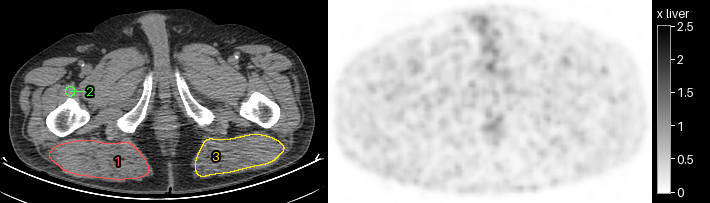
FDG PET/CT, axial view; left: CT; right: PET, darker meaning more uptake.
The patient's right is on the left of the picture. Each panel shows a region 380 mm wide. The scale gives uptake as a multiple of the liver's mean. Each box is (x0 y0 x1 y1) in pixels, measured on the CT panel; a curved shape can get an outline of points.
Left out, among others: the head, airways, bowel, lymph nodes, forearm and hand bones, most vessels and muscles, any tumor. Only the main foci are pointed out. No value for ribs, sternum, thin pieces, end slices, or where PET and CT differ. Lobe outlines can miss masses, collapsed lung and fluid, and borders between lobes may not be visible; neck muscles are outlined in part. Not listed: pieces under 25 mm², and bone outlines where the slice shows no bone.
Pelvic level.
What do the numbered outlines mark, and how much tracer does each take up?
1: right gluteus maximus, mean uptake 0.3 times the liver's
2: right iliopsoas
3: left gluteus maximus, mean uptake 0.3 times the liver's
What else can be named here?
Left inferior pubic (ischiopubic) ramus and ischium: outline 175,73 184,81 192,98 212,114 213,118 209,123 200,125 188,114 178,90; mean uptake 0.3 times the liver's
Right inferior pubic (ischiopubic) ramus and ischium: outline 150,74 151,88 144,115 132,132 124,132 118,126 118,120 137,104 146,77; mean uptake 0.3 times the liver's
Left femur: (240 92 279 127); mean uptake 0.3 times the liver's
Right femur: (46 98 88 136); mean uptake 0.3 times the liver's